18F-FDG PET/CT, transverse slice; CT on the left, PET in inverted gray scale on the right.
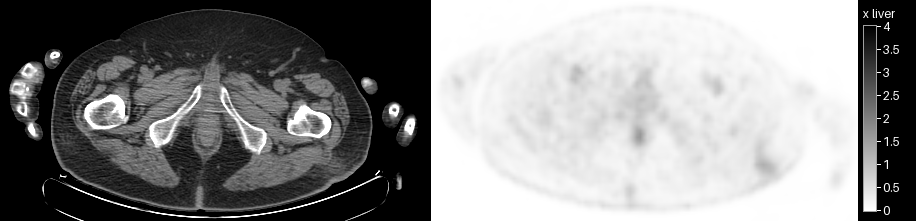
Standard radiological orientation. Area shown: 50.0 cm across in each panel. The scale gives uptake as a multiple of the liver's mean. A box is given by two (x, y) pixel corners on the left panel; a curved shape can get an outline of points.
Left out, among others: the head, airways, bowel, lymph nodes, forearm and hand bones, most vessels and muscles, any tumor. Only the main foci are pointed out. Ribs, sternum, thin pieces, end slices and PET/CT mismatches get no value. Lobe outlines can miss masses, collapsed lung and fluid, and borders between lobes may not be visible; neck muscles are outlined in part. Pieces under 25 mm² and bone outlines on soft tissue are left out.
Pelvis.
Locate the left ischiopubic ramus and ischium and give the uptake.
Outline (222, 87) (236, 112) (250, 125) (265, 132) (265, 143) (258, 153) (245, 146) (241, 132) (225, 110) (219, 97); about 0.5 x liver.
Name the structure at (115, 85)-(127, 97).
Right iliopsoas muscle.
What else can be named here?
Left femur: (288, 105)-(331, 137); about 0.4 x liver
Right gluteus maximus: (93, 137)-(176, 185); about 0.4 x liver
Right ischiopubic ramus and ischium: outline (199, 85) (199, 98) (179, 119) (170, 139) (158, 147) (155, 146) (149, 127) (175, 113); about 0.6 x liver
Left iliopsoas muscle: (296, 101)-(302, 107)
Right femur: (84, 94)-(124, 129); about 0.5 x liver
Left gluteus maximus: (227, 148)-(331, 191); about 0.3 x liver